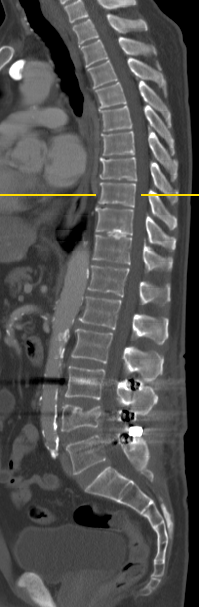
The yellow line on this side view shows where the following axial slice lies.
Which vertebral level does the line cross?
Level: T9.
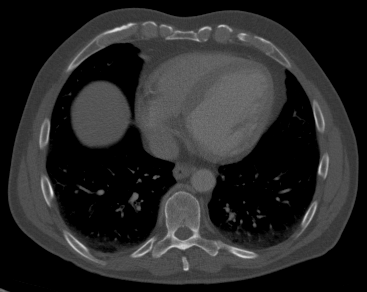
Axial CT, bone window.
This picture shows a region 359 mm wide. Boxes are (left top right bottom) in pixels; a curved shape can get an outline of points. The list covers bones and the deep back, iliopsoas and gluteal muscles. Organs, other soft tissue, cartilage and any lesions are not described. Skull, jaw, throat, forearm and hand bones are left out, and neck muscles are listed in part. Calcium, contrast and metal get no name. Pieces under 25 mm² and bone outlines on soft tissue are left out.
On this slice:
- Part of T8: (182 257 188 270)
- T9 vertebra: (152 191 217 256)
- Left 5th rib: outline 252,36 261,37 275,44 279,52 290,63 290,67 286,67 269,56 259,44 250,40
- Left 6th rib: (312 100 324 132)
- Left 7th rib: (319 154 328 178)
- Left 8th rib: (297 202 316 236)
- Left 9th rib: (217 241 256 258)
- Right 5th rib: outline 102,32 110,38 108,44 95,50 68,70 72,60
- Right 6th rib: (40 119 50 147)
- Right 7th rib: (41 176 53 205)
- Right 8th rib: outline 63,231 67,231 78,242 82,243 91,256 102,260 104,264 77,252 69,244
- Right 9th rib: (131 240 152 256)
- Sternum: (166 29 201 41)
- Left deep back muscles: (189 250 234 269)
- Right deep back muscles: (140 251 179 272)